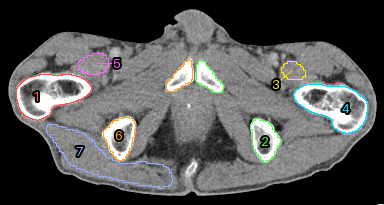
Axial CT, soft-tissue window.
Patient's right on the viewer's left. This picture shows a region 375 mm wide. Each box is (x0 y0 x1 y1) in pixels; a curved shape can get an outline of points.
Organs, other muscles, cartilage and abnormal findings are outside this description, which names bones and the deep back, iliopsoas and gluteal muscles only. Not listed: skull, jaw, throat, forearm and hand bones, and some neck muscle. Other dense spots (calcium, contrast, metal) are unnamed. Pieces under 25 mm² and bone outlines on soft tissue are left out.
The slice passes through the pelvis.
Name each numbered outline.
1: right femur
2: left pelvic bone
3: left iliopsoas muscle
4: left femur
5: right iliopsoas muscle
6: right pelvic bone
7: right gluteus maximus
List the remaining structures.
Coccyx or lowest sacrum: (186 164 194 174)
Left gluteus maximus: outline 327,135 342,138 342,148 288,174 260,182 230,183 212,188 201,182 201,175 210,164 265,166 277,160 293,144